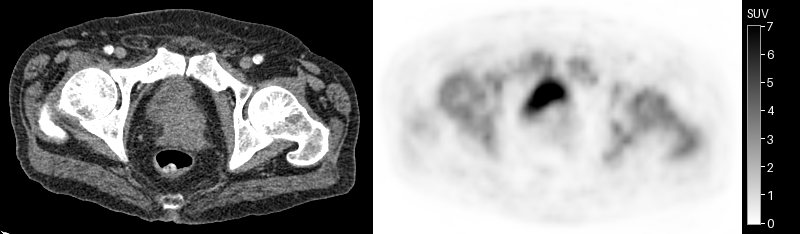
FDG PET/CT, axial slice; CT on the left, PET in inverted gray scale on the right.
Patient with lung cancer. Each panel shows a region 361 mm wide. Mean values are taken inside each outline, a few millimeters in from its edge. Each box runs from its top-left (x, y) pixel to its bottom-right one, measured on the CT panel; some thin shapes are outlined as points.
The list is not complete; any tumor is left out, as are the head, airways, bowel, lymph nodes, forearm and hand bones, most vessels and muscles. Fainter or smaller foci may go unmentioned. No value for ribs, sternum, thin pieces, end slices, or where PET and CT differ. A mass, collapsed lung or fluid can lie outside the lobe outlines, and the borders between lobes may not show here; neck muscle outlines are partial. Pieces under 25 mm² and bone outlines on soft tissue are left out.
Pelvic level.
[{"structure": "bladder", "location": "(146, 77) to (193, 118)", "uptake": "peak above the display maximum of SUV 7"}, {"structure": "left femoral artery", "location": "(253, 54) to (263, 64)"}, {"structure": "right femoral artery", "location": "(104, 45) to (112, 53)"}, {"structure": "left femoral vein", "location": "(239, 56) to (252, 68)"}, {"structure": "right femoral vein", "location": "(115, 46) to (126, 58)"}, {"structure": "left gluteus maximus", "location": "(198, 166) to (334, 207)", "uptake": "mean SUV 0.5"}, {"structure": "right gluteus maximus", "location": "outline (32, 145) (58, 156) (111, 169) (140, 189) (145, 194) (146, 204) (138, 205) (119, 198) (88, 182) (44, 172) (30, 159)", "uptake": "mean SUV 0.7"}, {"structure": "right gluteus medius", "location": "(27, 100) to (41, 131)"}, {"structure": "left iliopsoas muscle", "location": "(284, 74) to (306, 104)", "uptake": "mean SUV 0.6"}, {"structure": "right iliopsoas muscle", "location": "(70, 51) to (98, 64)", "uptake": "mean SUV 0.9"}, {"structure": "left acetabulum, ischium and pubis", "location": "outline (209, 52) (233, 79) (251, 86) (248, 98) (241, 106) (241, 115) (244, 119) (249, 117) (272, 139) (265, 147) (256, 150) (248, 161) (234, 168) (230, 168) (230, 160) (235, 148) (235, 91) (229, 85) (215, 90) (187, 75) (190, 59)", "uptake": "mean SUV 2.4"}, {"structure": "right pelvic bone", "location": "outline (162, 48) (183, 57) (185, 67) (178, 75) (139, 82) (131, 89) (121, 129) (125, 153) (125, 158) (121, 159) (103, 139) (87, 130) (82, 120) (103, 116) (121, 102) (121, 89) (118, 82) (110, 78) (110, 69) (143, 65)", "uptake": "mean SUV 2.7"}, {"structure": "coccyx or lowest sacrum", "location": "(166, 194) to (181, 207)"}, {"structure": "left femur", "location": "(248, 86) to (328, 165)", "uptake": "mean SUV 2.8"}, {"structure": "right femur", "location": "(39, 68) to (117, 138)", "uptake": "mean SUV 2.8"}]